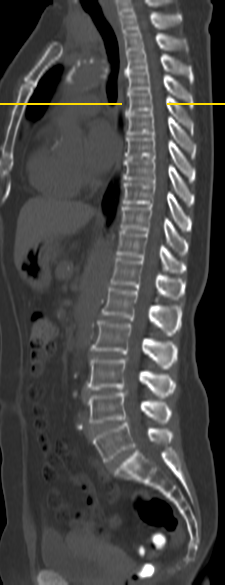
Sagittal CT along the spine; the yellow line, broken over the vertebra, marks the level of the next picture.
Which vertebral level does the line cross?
The line runs through the body of T5.
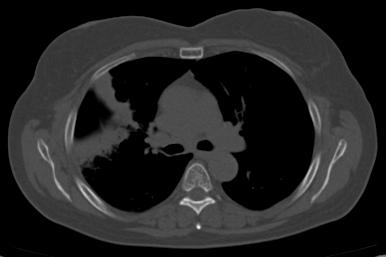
CT, axial slice, bone window.
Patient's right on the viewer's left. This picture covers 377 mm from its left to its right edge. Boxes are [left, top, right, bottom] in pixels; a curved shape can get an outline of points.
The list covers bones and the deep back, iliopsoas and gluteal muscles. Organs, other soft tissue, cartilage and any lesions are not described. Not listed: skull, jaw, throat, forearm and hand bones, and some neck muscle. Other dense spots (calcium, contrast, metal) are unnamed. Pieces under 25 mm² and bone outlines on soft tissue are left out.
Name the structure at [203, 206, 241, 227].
Left paraspinal muscles.
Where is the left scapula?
Outline 340,140 345,141 345,150 333,164 326,185 312,201 312,197 324,182 328,165.
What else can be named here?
T5: [183, 163, 211, 191] and [178, 197, 214, 213]
Sternum: [180, 47, 203, 58]
Right scapula: outline 40,139 48,148 56,178 69,198 57,187 50,164 38,150 37,142
Left ribs: [257, 52, 293, 76] and [309, 102, 321, 133] and outline 319,154 318,167 310,184 298,198 292,201 299,191 312,162
Right ribs: [91, 55, 129, 81] and [65, 112, 76, 151] and outline 77,180 84,183 116,218 95,207 80,190
Right paraspinal muscles: [160, 208, 193, 228]